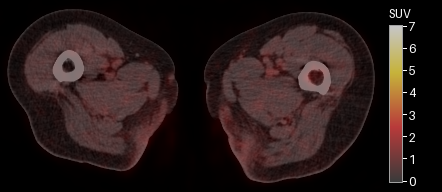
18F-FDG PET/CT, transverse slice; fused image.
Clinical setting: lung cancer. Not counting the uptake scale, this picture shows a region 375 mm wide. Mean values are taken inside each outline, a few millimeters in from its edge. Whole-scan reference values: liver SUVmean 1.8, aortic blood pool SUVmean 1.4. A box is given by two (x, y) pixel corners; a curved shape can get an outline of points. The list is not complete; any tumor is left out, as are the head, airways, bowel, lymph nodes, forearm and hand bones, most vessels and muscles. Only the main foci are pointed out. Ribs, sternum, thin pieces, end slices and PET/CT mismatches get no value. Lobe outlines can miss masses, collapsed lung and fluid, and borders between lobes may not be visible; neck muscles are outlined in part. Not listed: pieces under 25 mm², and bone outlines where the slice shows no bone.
Level of the upper thighs, below the pelvic bones.
Structures:
Left gluteus maximus: (270, 103)-(329, 160); mean SUV 0.5
Right gluteus maximus: (63, 100)-(121, 151); mean SUV 0.5
Left femur: (298, 61)-(330, 93); mean SUV 0.7
Right femur: (53, 50)-(83, 81); mean SUV 0.3